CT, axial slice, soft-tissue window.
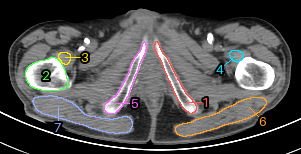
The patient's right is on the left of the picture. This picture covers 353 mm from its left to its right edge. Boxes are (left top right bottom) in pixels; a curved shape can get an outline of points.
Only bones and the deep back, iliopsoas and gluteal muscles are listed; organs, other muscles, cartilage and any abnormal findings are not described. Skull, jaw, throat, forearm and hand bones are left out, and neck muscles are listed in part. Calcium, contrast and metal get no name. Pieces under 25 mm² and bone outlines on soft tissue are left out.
The slice passes through the pelvis.
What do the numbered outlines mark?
1: left ischium and pubic bone
2: right femur
3: right iliopsoas
4: left iliopsoas
5: right ischium and pubic bone
6: left gluteus maximus
7: right gluteus maximus
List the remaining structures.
Left femur: (235 57 274 90)